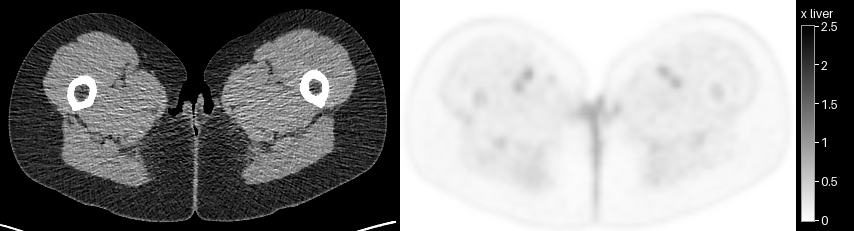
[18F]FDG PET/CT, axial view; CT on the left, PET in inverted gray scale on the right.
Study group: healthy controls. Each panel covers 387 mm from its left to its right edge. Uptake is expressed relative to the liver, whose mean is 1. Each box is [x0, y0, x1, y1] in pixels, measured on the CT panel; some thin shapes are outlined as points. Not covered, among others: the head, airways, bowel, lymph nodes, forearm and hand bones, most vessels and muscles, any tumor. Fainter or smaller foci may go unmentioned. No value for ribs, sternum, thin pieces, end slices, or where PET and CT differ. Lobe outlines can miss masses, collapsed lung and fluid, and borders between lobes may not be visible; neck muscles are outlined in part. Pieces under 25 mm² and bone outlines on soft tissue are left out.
Level of the upper thighs, below the pelvic bones.
Outlined structures:
- Left gluteus maximus: [245, 119, 331, 184]; mean uptake 0.2 times the liver's
- Right gluteus maximus: [63, 123, 145, 182]; mean uptake 0.3 times the liver's
- Left femur: [300, 69, 328, 107]; mean uptake 0.3 times the liver's
- Right femur: [67, 74, 96, 110]; mean uptake 0.3 times the liver's